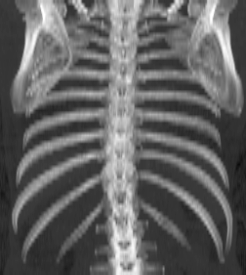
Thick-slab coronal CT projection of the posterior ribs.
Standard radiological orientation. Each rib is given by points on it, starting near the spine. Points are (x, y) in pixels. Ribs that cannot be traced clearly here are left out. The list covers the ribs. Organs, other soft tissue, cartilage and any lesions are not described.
Right rib 1: (98, 3)
Left rib 1: (156, 4)
Right rib 2: (76, 20)
Left rib 2: (154, 14) (175, 14)
Right rib 3: (95, 24)
Left rib 3: (152, 24)
Right rib 4: (94, 37)
Left rib 4: (152, 37)
Right rib 5: (94, 55)
Left rib 5: (152, 53) (173, 53)
Right rib 6: (93, 72) (72, 73)
Left rib 6: (151, 74) (172, 74) (193, 79)
Right rib 7: (92, 93) (71, 93) (50, 97)
Left rib 7: (150, 95) (171, 95) (192, 97)
Right rib 8: (91, 114) (70, 116) (49, 122)
Left rib 8: (149, 115) (170, 118) (191, 122)
Right rib 9: (90, 135) (69, 139) (48, 147)
Left rib 9: (148, 135) (169, 139) (190, 147)
Right rib 10: (89, 155) (69, 164) (48, 176)
Left rib 10: (148, 153) (169, 158) (190, 168)
Right rib 11: (90, 183) (70, 196) (51, 213)
Left rib 11: (148, 176) (170, 185) (192, 202)
Right rib 12: (93, 216) (74, 235)
Left rib 12: (150, 210) (173, 229)